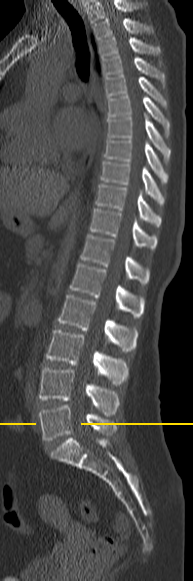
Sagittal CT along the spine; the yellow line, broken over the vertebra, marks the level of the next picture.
The slice is at L5.
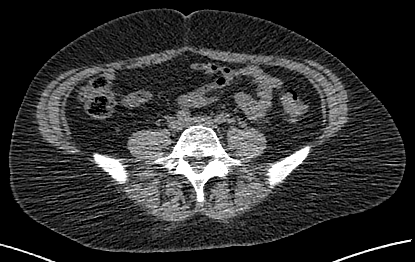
Transverse CT slice, soft-tissue window.
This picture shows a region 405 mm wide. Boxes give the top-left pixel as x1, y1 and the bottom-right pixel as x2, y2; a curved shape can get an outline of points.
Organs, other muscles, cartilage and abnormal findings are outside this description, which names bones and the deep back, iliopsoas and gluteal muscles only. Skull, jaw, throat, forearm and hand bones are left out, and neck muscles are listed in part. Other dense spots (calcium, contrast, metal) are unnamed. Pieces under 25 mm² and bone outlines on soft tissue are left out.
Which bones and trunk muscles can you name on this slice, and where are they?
L5 at x1=155 y1=126 x2=238 y2=166 and outline 181,160 196,175 200,175 212,161 223,173 223,176 209,177 203,184 203,199 200,202 189,178 175,172. The left iliac bone is at outline 306,146 309,149 305,159 282,180 270,186 267,170. Right iliac bone at x1=92 y1=153 x2=128 y2=183. Left paraspinal muscles at x1=207 y1=180 x2=265 y2=219. The right paraspinal muscles are at x1=129 y1=173 x2=194 y2=219. The left psoas muscle is at x1=226 y1=127 x2=263 y2=157. Right psoas muscle: x1=129 y1=129 x2=171 y2=159.